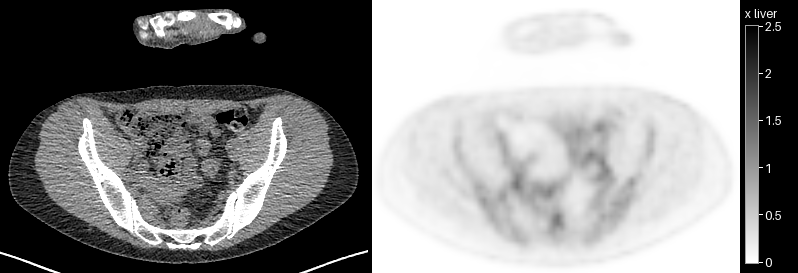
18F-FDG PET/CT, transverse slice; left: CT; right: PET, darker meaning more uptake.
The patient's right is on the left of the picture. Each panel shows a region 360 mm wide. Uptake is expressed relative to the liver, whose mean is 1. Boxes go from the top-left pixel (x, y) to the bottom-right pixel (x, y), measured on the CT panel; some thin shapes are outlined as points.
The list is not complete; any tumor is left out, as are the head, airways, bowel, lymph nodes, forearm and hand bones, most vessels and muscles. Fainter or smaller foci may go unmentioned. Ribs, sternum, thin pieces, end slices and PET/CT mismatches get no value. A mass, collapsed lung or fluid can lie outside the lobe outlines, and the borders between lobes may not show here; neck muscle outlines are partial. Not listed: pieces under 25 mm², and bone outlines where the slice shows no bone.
The slice passes through the pelvis.
[{"structure": "right iliac artery", "location": "(130, 138) to (138, 145)"}, {"structure": "right iliac vein", "location": "(133, 146) to (140, 157)"}, {"structure": "left gluteus maximus", "location": "outline (319, 175) (323, 175) (321, 188) (308, 202) (251, 236) (238, 239) (265, 210) (294, 195)", "uptake": "about 0.2 x liver"}, {"structure": "right gluteus maximus", "location": "outline (47, 183) (64, 190) (116, 226) (134, 233) (143, 245) (119, 239) (65, 208) (48, 192)", "uptake": "about 0.3 x liver"}, {"structure": "left gluteus medius", "location": "(270, 107) to (328, 200)", "uptake": "about 0.2 x liver"}, {"structure": "right gluteus medius", "location": "outline (58, 112) (64, 115) (61, 148) (67, 162) (100, 198) (101, 209) (82, 203) (70, 192) (42, 179) (38, 169) (39, 144) (45, 124)", "uptake": "about 0.2 x liver"}, {"structure": "left gluteus minimus", "location": "(278, 113) to (300, 172)", "uptake": "about 0.2 x liver"}, {"structure": "right gluteus minimus", "location": "(64, 113) to (90, 180)", "uptake": "about 0.2 x liver"}, {"structure": "left iliopsoas muscle", "location": "(227, 99) to (283, 172)", "uptake": "about 0.3 x liver"}, {"structure": "right iliopsoas muscle", "location": "(85, 103) to (132, 172)", "uptake": "about 0.3 x liver"}, {"structure": "left iliac bone", "location": "outline (276, 118) (280, 118) (286, 141) (283, 159) (269, 181) (254, 219) (232, 234) (238, 199) (236, 190) (269, 154)", "uptake": "about 0.7 x liver"}, {"structure": "right iliac bone", "location": "outline (85, 118) (90, 121) (100, 159) (118, 176) (131, 196) (132, 229) (116, 222) (79, 152)", "uptake": "about 0.6 x liver"}, {"structure": "sacrum", "location": "outline (232, 193) (235, 193) (229, 233) (232, 236) (225, 236) (214, 245) (205, 242) (207, 237) (204, 234) (199, 234) (197, 248) (170, 248) (167, 245) (170, 237) (164, 232) (157, 233) (161, 242) (155, 245) (135, 232) (132, 201) (141, 219) (150, 226) (164, 230) (200, 230) (214, 226) (221, 219)", "uptake": "about 0.6 x liver"}]